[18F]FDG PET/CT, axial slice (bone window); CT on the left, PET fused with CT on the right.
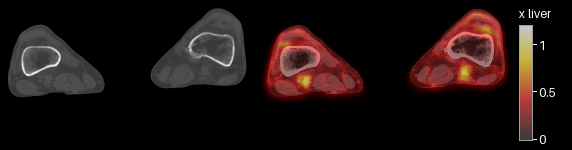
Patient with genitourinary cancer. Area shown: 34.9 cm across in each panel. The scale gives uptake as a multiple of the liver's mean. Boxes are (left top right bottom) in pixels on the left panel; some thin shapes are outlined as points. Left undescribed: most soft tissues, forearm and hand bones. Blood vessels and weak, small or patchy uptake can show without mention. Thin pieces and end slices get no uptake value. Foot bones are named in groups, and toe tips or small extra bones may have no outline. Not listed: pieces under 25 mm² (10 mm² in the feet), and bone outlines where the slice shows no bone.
Thigh level.
[{"structure": "left femur", "location": "(186 32 234 66)", "uptake": "mean uptake 0.1 times the liver's"}, {"structure": "right femur", "location": "(21 46 61 76)", "uptake": "mean uptake 0.1 times the liver's"}]